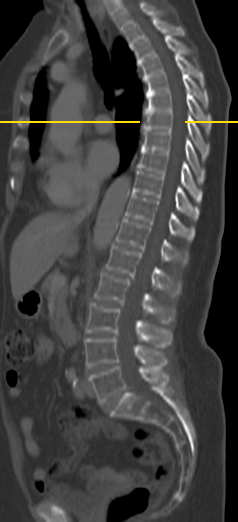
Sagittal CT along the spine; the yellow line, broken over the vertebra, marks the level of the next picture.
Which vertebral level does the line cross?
The line crosses the T7 vertebral body.
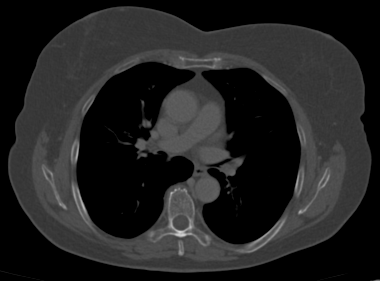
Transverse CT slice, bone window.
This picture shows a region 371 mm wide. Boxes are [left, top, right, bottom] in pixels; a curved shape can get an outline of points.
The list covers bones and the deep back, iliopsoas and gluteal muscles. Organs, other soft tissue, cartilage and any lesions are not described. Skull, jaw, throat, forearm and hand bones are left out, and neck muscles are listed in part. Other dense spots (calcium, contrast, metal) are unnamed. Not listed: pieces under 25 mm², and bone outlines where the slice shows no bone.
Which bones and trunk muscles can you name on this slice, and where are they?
[{"structure": "part of T6", "location": "[178, 241, 183, 255]"}, {"structure": "T7 vertebra", "location": "outline 175,188 184,188 192,199 192,223 206,235 206,246 190,234 183,237 167,234 157,241 150,240 153,231 168,224 168,198"}, {"structure": "left 4th rib", "location": "[264, 76, 286, 93]"}, {"structure": "left 5th rib", "location": "[298, 125, 304, 146]"}, {"structure": "left 6th rib", "location": "[295, 168, 303, 197]"}, {"structure": "left 7th rib", "location": "outline 284,218 277,232 257,249 250,252 235,250 257,241"}, {"structure": "right 4th rib", "location": "[116, 61, 135, 72]"}, {"structure": "right 5th rib", "location": "[82, 96, 93, 115]"}, {"structure": "right 6th rib", "location": "[71, 139, 78, 164]"}, {"structure": "right 7th rib", "location": "[71, 184, 95, 232]"}, {"structure": "sternum", "location": "[181, 58, 217, 67]"}, {"structure": "left scapula", "location": "[299, 169, 329, 213]"}, {"structure": "right scapula", "location": "[42, 166, 65, 207]"}, {"structure": "left deep back muscles", "location": "[185, 238, 215, 257]"}, {"structure": "right deep back muscles", "location": "[142, 236, 177, 254]"}]